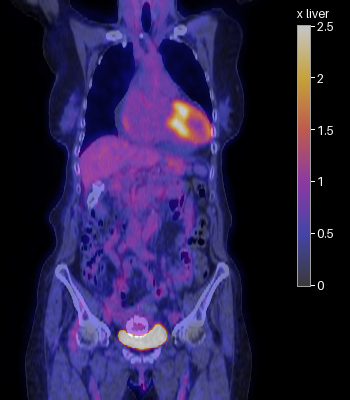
[18F]FDG PET/CT, coronal slice; fused image.
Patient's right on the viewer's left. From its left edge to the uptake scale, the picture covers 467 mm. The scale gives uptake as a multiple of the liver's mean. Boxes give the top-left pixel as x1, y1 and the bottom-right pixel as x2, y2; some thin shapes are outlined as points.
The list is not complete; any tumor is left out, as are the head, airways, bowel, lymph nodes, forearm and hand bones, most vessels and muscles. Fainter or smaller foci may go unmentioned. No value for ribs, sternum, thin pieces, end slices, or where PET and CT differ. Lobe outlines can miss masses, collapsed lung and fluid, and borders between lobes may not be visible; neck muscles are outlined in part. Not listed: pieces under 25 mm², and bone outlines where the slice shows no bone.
The plane lies in the front part of the trunk.
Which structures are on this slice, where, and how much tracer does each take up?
Bladder, x1=121 y1=328 x2=163 y2=349, peak above the display maximum of 2.5 x liver. Gallbladder at x1=98 y1=194 x2=103 y2=199 and x1=86 y1=187 x2=90 y2=193. Liver, x1=81 y1=137 x2=167 y2=186, here 1.0 times the whole liver's mean. The lower lobe of the right lung is at x1=81 y1=125 x2=116 y2=152. Middle lobe of the right lung, x1=86 y1=91 x2=124 y2=127, about 0.2 x liver. The upper lobe of the left lung is at x1=160 y1=41 x2=210 y2=118, about 0.2 x liver. Upper lobe of the right lung x1=89 y1=44 x2=134 y2=93: about 0.3 x liver. The pancreas is at x1=113 y1=175 x2=134 y2=199 and x1=146 y1=175 x2=163 y2=186, about 0.8 x liver. The spleen is at x1=195 y1=166 x2=206 y2=174. Stomach with its contents, x1=161 y1=159 x2=185 y2=180, about 1.0 x liver. Left lobe of the thyroid: x1=151 y1=0 x2=158 y2=18. Right lobe of the thyroid: x1=133 y1=0 x2=141 y2=18. The heart muscle is at outline 175,100 176,103 187,103 193,109 197,109 202,118 208,122 209,136 206,143 190,146 189,143 183,143 182,140 179,140 178,136 173,136 168,128 165,127 162,116 171,115 171,103 174,103, about 2.0 x liver. The right atrium is at x1=116 y1=94 x2=157 y2=143, about 0.8 x liver. The left ventricle is at x1=177 y1=112 x2=205 y2=140 and x1=163 y1=106 x2=170 y2=115, about 1.2 x liver. The right ventricle is at outline 158,119 161,119 164,127 173,137 178,137 178,140 182,141 183,144 189,144 191,149 171,146 170,143 154,143 152,137 154,136, about 0.8 x liver. The aorta is at x1=138 y1=53 x2=164 y2=108 and x1=143 y1=212 x2=157 y2=233, about 0.8 x liver. Left iliac artery at x1=146 y1=250 x2=153 y2=258. The left common iliac artery is at x1=143 y1=237 x2=148 y2=246. The left external iliac artery is at x1=174 y1=312 x2=179 y2=315. The right common iliac artery is at x1=118 y1=244 x2=124 y2=252. Left common iliac vein at x1=132 y1=244 x2=148 y2=261. Left external iliac or femoral vein: x1=168 y1=316 x2=177 y2=324. The right external iliac or femoral vein is at x1=104 y1=312 x2=110 y2=321. The right common iliac vein is at x1=127 y1=241 x2=133 y2=246. The IVC is at x1=126 y1=219 x2=140 y2=236, about 0.8 x liver. The pulmonary artery is at x1=157 y1=75 x2=176 y2=96, about 0.7 x liver. Left gluteus medius x1=220 y1=278 x2=231 y2=333: about 0.3 x liver. Right gluteus medius, x1=45 y1=281 x2=60 y2=340, about 0.4 x liver. The left gluteus minimus is at x1=209 y1=287 x2=220 y2=333, about 0.3 x liver. Right gluteus minimus, x1=59 y1=284 x2=74 y2=336, about 0.4 x liver. The left iliopsoas muscle is at outline 209,281 210,283 205,287 189,315 181,315 184,297 189,297 195,291 199,291 200,287 204,287 and x1=194 y1=350 x2=207 y2=368, about 0.4 x liver. Right iliopsoas muscle outline 74,281 84,287 84,290 88,291 90,296 97,300 101,306 101,318 94,318 91,315 89,306 86,305 85,300 78,293 and x1=72 y1=350 x2=85 y2=368: about 0.5 x liver. The left iliac bone and acetabulum are at outline 218,262 224,262 224,265 227,266 228,274 226,277 222,277 214,287 205,309 203,324 191,324 189,330 186,331 185,340 173,343 171,340 172,331 176,325 179,325 187,316 191,315 206,287 213,280, about 0.5 x liver. The left pubis is at x1=143 y1=347 x2=159 y2=361. Right iliac bone and acetabulum, outline 61,262 66,266 71,283 74,284 82,297 90,315 102,322 107,330 110,331 110,340 107,346 104,343 98,343 97,334 93,330 84,327 83,324 79,324 78,309 75,308 67,284 60,280 59,277 56,277 56,266 60,266, about 0.5 x liver. The right pubis is at x1=122 y1=350 x2=140 y2=361. Left clavicle: x1=173 y1=28 x2=186 y2=33. Right clavicle at x1=106 y1=31 x2=122 y2=40. Left femur x1=185 y1=325 x2=204 y2=346: about 0.2 x liver. Right femur, x1=76 y1=325 x2=97 y2=346, about 0.3 x liver. Right ribs at x1=99 y1=56 x2=101 y2=65 and x1=89 y1=81 x2=91 y2=86 and x1=83 y1=100 x2=85 y2=108 and x1=81 y1=119 x2=84 y2=127 and x1=79 y1=134 x2=83 y2=140 and x1=75 y1=147 x2=79 y2=155 and x1=75 y1=162 x2=79 y2=174 and x1=77 y1=184 x2=80 y2=193. Left ribs at x1=171 y1=34 x2=178 y2=40 and x1=193 y1=50 x2=196 y2=58 and x1=205 y1=75 x2=208 y2=80 and x1=210 y1=91 x2=213 y2=99 and x1=212 y1=109 x2=216 y2=121 and x1=211 y1=128 x2=215 y2=136 and x1=211 y1=144 x2=216 y2=152 and x1=210 y1=166 x2=213 y2=177.